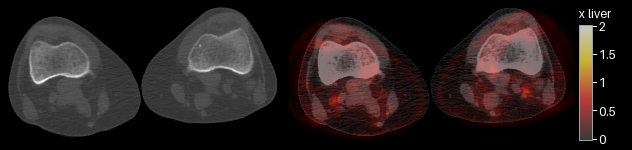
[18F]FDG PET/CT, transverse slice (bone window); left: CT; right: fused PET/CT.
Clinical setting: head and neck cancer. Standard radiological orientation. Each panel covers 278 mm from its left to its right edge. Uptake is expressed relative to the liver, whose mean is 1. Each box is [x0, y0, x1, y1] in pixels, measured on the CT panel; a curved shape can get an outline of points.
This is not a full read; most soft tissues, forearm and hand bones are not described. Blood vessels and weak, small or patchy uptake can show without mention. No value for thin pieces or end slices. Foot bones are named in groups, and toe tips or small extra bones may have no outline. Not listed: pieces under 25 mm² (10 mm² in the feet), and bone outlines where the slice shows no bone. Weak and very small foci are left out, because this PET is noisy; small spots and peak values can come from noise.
Knee region.
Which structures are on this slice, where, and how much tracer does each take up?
Left femur [187, 28, 253, 75]: mean uptake 0.2 times the liver's. The right femur is at [28, 41, 91, 84], mean uptake 0.2 times the liver's.